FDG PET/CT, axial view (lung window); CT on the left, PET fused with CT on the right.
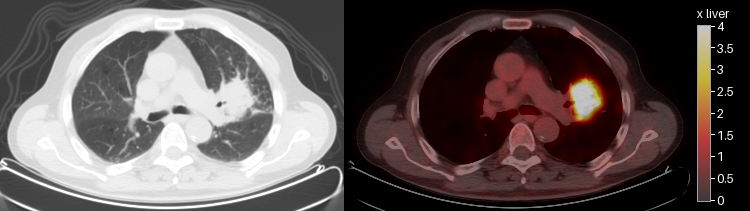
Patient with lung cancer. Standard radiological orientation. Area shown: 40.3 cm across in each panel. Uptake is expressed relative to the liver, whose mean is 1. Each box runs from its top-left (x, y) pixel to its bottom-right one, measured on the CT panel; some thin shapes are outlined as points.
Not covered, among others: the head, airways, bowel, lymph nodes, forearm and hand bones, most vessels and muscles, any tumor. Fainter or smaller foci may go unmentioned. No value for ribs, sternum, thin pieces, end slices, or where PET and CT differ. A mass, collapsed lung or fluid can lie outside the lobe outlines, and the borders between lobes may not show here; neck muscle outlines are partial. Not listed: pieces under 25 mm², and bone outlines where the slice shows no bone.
The slice passes through the chest.
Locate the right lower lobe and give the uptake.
At (75, 117) to (163, 164); mean uptake 0.3 times the liver's.
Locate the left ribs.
At (227, 33) to (261, 64) and (274, 91) to (281, 114) and (268, 126) to (279, 145) and (241, 153) to (260, 170).
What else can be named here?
Right ribs: outline (114, 34) (117, 34) (117, 36) (103, 46) (84, 68) (79, 71) (85, 59) (101, 43) and (63, 97) to (70, 124) and (72, 139) to (90, 163) and (110, 158) to (137, 174)
Right upper lobe: (77, 30) to (168, 119); mean uptake 0.2 times the liver's
Left lower lobe: (198, 116) to (272, 162); mean uptake 0.3 times the liver's
Aorta: (145, 53) to (175, 80) and (186, 116) to (211, 142); mean uptake 0.7 times the liver's
Vertebra: (161, 123) to (186, 152) and (154, 157) to (192, 171); mean uptake 0.8 times the liver's
Pulmonary artery: (172, 71) to (219, 120) and (157, 94) to (168, 104); mean uptake 0.7 times the liver's
Left scapula: outline (301, 130) (306, 131) (308, 136) (294, 141) (286, 153) (275, 161) (264, 164) (249, 175) (247, 174) (249, 170) (259, 163) (272, 161) (282, 155) (287, 150) (294, 135)
Right deep back muscles: (142, 167) to (170, 183); mean uptake 0.3 times the liver's
Left upper lobe: (175, 28) to (273, 119); mean uptake 0.3 times the liver's
Left deep back muscles: (179, 166) to (207, 183); mean uptake 0.3 times the liver's
Right scapula: outline (42, 138) (50, 140) (58, 155) (64, 161) (94, 171) (105, 176) (105, 178) (102, 179) (92, 172) (79, 169) (62, 161) (53, 149) (44, 148) (39, 145) (38, 142)
Sternum: (155, 18) to (183, 28)
Right middle lobe: (71, 84) to (116, 120); mean uptake 0.2 times the liver's
Focal uptake in the left lung field, in or next to the left upper lobe, at (220, 77) to (256, 122): peak over 4 x liver, where the scale ends.